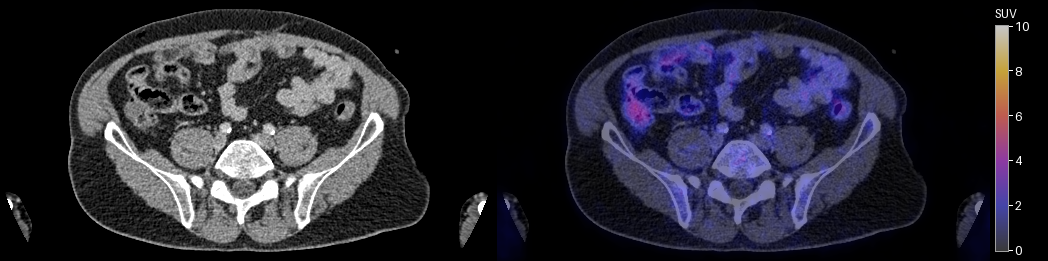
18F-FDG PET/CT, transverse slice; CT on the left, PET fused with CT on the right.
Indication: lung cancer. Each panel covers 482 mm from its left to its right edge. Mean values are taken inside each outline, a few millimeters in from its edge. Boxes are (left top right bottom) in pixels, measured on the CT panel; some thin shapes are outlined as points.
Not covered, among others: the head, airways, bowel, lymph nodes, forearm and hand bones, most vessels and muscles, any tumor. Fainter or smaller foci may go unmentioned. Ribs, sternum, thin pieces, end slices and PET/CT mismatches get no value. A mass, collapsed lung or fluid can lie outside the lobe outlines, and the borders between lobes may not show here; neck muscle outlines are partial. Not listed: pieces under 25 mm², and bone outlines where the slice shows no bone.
The slice passes through the pelvis.
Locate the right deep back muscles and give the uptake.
At (197 198 236 239); SUVmean 0.7.
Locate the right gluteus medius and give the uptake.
Outline 106,144 164,184 176,207 173,215 152,205 123,180 106,155; SUVmean 0.5.
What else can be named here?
Left iliacus: outline 360,123 361,131 356,142 338,160 314,171 303,169 326,150 344,143; SUVmean 0.6
Right iliacus: (138 150 178 171); SUVmean 0.7
Left ilium: outline 371,112 378,113 381,118 381,131 358,154 322,179 308,210 308,222 299,228 294,210 299,200 300,179 338,164 356,145; SUVmean 1.4
Left iliac artery: (263 124 274 134)
Right iliac artery: (220 123 230 134)
Right psoas: (172 129 213 166); SUVmean 0.9
Right iliac vein: (212 133 225 149)
Left iliac vein: (252 133 274 149); SUVmean 1.1
Left deep back muscles: (249 203 291 240); SUVmean 0.6
Vertebra: (215 141 273 177) and (214 187 231 202) and outline 263,187 270,189 276,197 249,206 240,223 237,220 239,215 237,201 247,200 261,192; SUVmean 1.7
Sacrum: (191 176 202 188) and (285 176 294 186) and (212 181 222 188)
Left psoas: (275 127 314 163); SUVmean 0.7
Right ilium: outline 109,121 121,130 131,149 152,166 185,179 193,209 190,228 183,225 177,201 162,179 106,138; SUVmean 1.4
Left gluteus medius: outline 376,139 381,141 381,152 375,168 364,182 338,205 315,212 315,198 323,184; SUVmean 0.6
There is increased uptake outside the named organs at (136 104 141 111) (peak SUV 4.3 in this picture).